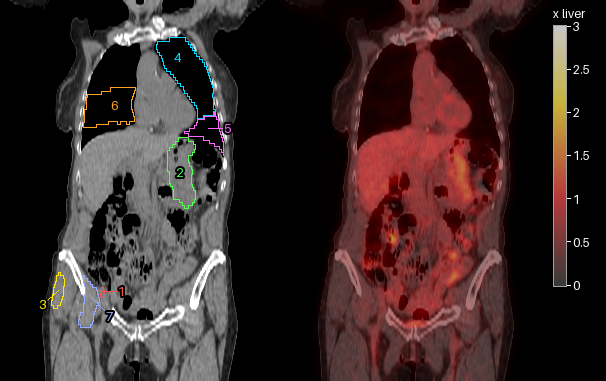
PET/CT with FDG, coronal slice; CT on the left, PET fused with CT on the right.
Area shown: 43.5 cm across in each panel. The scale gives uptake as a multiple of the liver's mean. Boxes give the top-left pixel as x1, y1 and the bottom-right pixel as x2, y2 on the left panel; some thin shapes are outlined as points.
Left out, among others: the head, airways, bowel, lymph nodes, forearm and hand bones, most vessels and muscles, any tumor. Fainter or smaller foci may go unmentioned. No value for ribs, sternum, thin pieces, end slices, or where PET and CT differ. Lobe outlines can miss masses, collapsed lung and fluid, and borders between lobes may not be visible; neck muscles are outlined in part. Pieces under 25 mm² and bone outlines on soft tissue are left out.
The plane lies in the front part of the trunk.
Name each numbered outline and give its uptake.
1: right external iliac or femoral artery
2: stomach with its contents, about 1.1 x liver
3: right gluteus medius, about 0.3 x liver
4: upper lobe of the left lung, about 0.2 x liver
5: lower lobe of the left lung, about 0.2 x liver
6: middle lobe of the right lung, about 0.2 x liver
7: right iliopsoas muscle, about 0.4 x liver
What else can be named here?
Bladder: x1=134 y1=322 x2=144 y2=324
Gallbladder: x1=116 y1=166 x2=121 y2=171
Liver: x1=80 y1=128 x2=177 y2=211; mean uptake on this slice 1.0 times the whole liver's mean
Lower lobe of the right lung: outline 109,122 116,122 117,125 125,122 125,127 116,127 115,130 103,130 102,133 96,133 95,136 90,136 89,140 86,140 82,146 83,128 96,128 97,125 108,125
Upper lobe of the right lung: x1=87 y1=44 x2=139 y2=93; about 0.2 x liver
Pancreas: x1=133 y1=169 x2=149 y2=193 and x1=157 y1=169 x2=168 y2=183; about 0.7 x liver
Heart muscle: outline 170,91 177,91 178,94 183,94 187,100 190,100 195,109 196,115 193,124 191,127 186,127 185,130 167,130 166,127 163,127 159,118 159,106 163,109 164,118 172,128 182,128 192,118 190,106 187,105 184,99 180,99 179,96 177,99 167,99 167,94
Right atrium: x1=134 y1=87 x2=156 y2=127; about 0.7 x liver
Left ventricle: x1=159 y1=97 x2=191 y2=127; about 0.8 x liver
Right ventricle: x1=155 y1=106 x2=158 y2=124
Aorta: x1=137 y1=50 x2=162 y2=102 and x1=146 y1=203 x2=150 y2=208; about 0.7 x liver
Left external iliac artery: x1=173 y1=290 x2=176 y2=296
Left external iliac or femoral vein: x1=169 y1=294 x2=174 y2=305
Right external iliac or femoral vein: x1=102 y1=294 x2=108 y2=308
IVC: x1=136 y1=128 x2=148 y2=133
Pulmonary trunk: x1=160 y1=72 x2=174 y2=93; about 0.7 x liver
Left gluteus medius: x1=214 y1=269 x2=225 y2=314; about 0.2 x liver
Left gluteus minimus: x1=204 y1=272 x2=215 y2=314; about 0.2 x liver
Right gluteus minimus: x1=64 y1=265 x2=74 y2=299
Left iliopsoas muscle: x1=175 y1=278 x2=195 y2=302 and x1=184 y1=322 x2=202 y2=339; about 0.3 x liver
Left acetabulum and pubis: outline 175,306 183,306 182,318 179,318 178,321 172,321 171,324 161,324 160,327 156,327 155,330 148,333 144,339 139,339 139,325 142,328 144,325 151,325 165,309 174,309; about 0.5 x liver
Left iliac bone: outline 215,250 219,250 222,253 224,256 223,261 217,261 207,272 197,305 189,305 194,284; about 0.4 x liver
Right iliac bone: outline 62,250 68,250 76,262 84,287 83,296 70,265 63,258 59,258 59,253; about 0.5 x liver
Right pubis: x1=110 y1=309 x2=136 y2=339; about 0.5 x liver
Left clavicle: x1=153 y1=19 x2=164 y2=30
Sternum: x1=126 y1=28 x2=158 y2=43
Right ribs: x1=99 y1=50 x2=103 y2=58 and x1=87 y1=75 x2=90 y2=80 and x1=83 y1=91 x2=86 y2=99 and x1=80 y1=109 x2=83 y2=115 and x1=79 y1=122 x2=82 y2=130 and x1=78 y1=144 x2=80 y2=152 and x1=76 y1=172 x2=79 y2=180
Left ribs: x1=171 y1=28 x2=179 y2=36 and x1=191 y1=44 x2=196 y2=49 and x1=206 y1=62 x2=210 y2=71 and x1=212 y1=81 x2=215 y2=90 and x1=214 y1=100 x2=217 y2=105 and x1=218 y1=112 x2=221 y2=121 and x1=222 y1=131 x2=226 y2=140 and x1=224 y1=159 x2=226 y2=168 and x1=222 y1=181 x2=224 y2=189